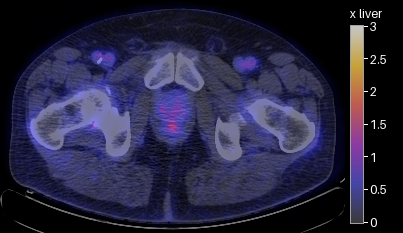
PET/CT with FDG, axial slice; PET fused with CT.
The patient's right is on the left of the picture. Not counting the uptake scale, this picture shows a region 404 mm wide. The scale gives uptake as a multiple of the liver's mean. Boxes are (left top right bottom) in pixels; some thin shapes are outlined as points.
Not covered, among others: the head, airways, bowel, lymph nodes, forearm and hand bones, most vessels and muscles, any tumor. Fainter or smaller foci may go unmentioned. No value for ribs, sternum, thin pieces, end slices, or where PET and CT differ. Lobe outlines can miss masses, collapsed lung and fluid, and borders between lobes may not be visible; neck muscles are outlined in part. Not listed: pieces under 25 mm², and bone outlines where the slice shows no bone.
Pelvic level.
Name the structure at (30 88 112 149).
Right femur, mean uptake 0.3 times the liver's.
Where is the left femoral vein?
At (233 57 245 71).
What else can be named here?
Left ischium: (215 119 241 160); mean uptake 0.2 times the liver's
Right gluteus maximus: (44 151 150 204); mean uptake 0.3 times the liver's
Right femoral artery: (92 52 101 63)
Right pubic bone: (144 53 173 89); mean uptake 0.3 times the liver's
Right femoral vein: (102 53 114 66)
Left pubic bone: (175 52 203 90); mean uptake 0.2 times the liver's
Right iliopsoas: (67 64 90 85); mean uptake 0.2 times the liver's
Left femur: (246 98 314 152); mean uptake 0.2 times the liver's
Left gluteus maximus: (188 154 289 204); mean uptake 0.2 times the liver's
Left femoral artery: (245 57 255 68)
Left iliopsoas: (258 72 281 98); mean uptake 0.2 times the liver's
Right ischium: (100 113 129 156); mean uptake 0.2 times the liver's